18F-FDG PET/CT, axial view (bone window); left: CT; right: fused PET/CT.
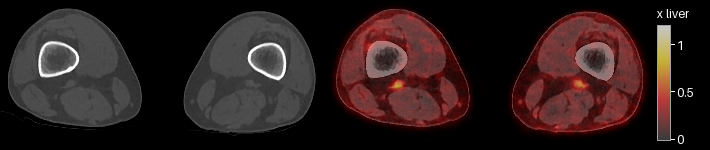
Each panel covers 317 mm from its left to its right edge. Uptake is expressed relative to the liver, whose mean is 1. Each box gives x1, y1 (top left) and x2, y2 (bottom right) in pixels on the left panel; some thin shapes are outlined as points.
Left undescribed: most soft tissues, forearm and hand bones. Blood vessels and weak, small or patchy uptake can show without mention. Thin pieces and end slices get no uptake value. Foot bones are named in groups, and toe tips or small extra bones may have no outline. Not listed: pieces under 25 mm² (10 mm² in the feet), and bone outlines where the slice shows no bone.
Thigh level.
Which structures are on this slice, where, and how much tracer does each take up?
Left femur, x1=247 y1=41 x2=286 y2=79, mean uptake 0.1 times the liver's. Right femur x1=38 y1=39 x2=79 y2=76: mean uptake 0.1 times the liver's.